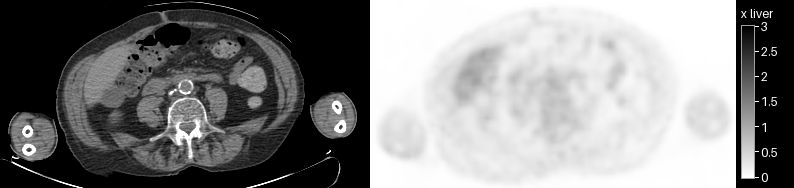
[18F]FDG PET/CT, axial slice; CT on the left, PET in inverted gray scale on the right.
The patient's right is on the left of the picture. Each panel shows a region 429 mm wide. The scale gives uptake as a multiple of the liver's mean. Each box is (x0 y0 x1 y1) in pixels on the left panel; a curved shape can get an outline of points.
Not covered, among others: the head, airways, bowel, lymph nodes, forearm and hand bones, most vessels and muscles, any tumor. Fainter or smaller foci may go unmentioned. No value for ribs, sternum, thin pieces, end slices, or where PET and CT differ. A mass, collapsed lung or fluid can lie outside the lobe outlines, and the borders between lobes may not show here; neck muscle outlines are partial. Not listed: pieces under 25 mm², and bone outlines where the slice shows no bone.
The slice passes through the abdomen.
Anatomy and uptake:
- Right kidney: (109 110 122 123)
- Liver: (84 45 132 104); here 0.9 times the whole liver's mean
- Aorta: (178 80 192 93)
- Left deep back muscles: (194 135 240 164); mean uptake 0.3 times the liver's
- Right deep back muscles: (135 144 186 170); mean uptake 0.3 times the liver's
- Left psoas: (206 88 226 120); mean uptake 0.3 times the liver's
- Right psoas: (138 96 162 125); mean uptake 0.5 times the liver's
- Vertebra: outline 183,98 198,100 204,108 207,122 221,130 204,136 195,134 190,139 190,157 187,140 182,135 178,142 165,135 150,139 166,130 169,108; mean uptake 0.6 times the liver's